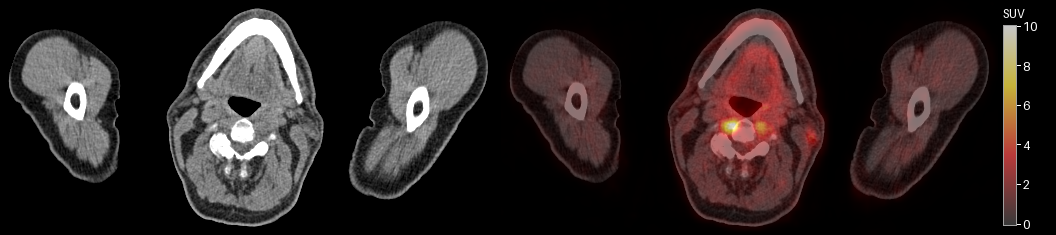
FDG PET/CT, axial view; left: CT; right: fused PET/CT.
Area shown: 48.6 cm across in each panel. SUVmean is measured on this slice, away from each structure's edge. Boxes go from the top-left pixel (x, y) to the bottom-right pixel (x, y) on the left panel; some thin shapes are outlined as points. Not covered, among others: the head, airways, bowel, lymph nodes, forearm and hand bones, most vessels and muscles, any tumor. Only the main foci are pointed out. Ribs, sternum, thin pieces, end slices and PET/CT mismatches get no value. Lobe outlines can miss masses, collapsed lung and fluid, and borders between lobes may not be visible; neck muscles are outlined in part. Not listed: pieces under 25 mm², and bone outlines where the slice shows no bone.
Level of the upper cervical spine.
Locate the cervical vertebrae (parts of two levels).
At (232, 119) to (252, 140) and (210, 134) to (229, 152) and (256, 142) to (268, 153) and (218, 144) to (232, 158) and (244, 147) to (261, 158) and (241, 168) to (246, 177).
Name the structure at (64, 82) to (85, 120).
Right humerus, SUVmean 0.9.
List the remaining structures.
Left humerus: (406, 86) to (428, 131); SUVmean 0.7
A focus of increased uptake lies at the level of the upper neck, right of the midline, next to the spine, at (218, 113) to (240, 136); peak above SUV 10, the top of the scale. There is a focus of increased uptake at the level of the upper neck, left of the midline, next to the spine (peak SUV 5.9 in this picture), at (252, 103) to (273, 138). Focal uptake at the level of the upper neck, far left of the midline, at (306, 132) to (313, 141): peak SUV 4.0 in this picture. Focal uptake at the level of the upper neck, left of the midline, in front of the spine, at (272, 90) to (277, 100): peak SUV 3.3 in this picture.